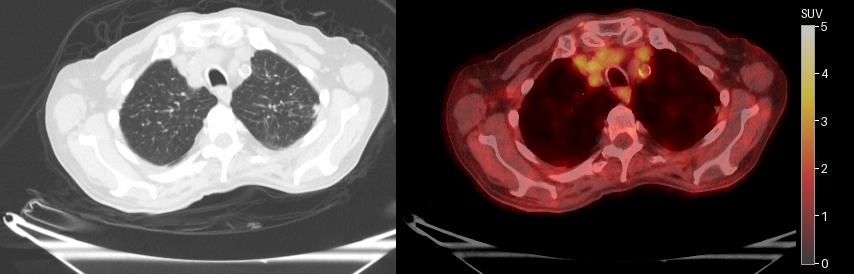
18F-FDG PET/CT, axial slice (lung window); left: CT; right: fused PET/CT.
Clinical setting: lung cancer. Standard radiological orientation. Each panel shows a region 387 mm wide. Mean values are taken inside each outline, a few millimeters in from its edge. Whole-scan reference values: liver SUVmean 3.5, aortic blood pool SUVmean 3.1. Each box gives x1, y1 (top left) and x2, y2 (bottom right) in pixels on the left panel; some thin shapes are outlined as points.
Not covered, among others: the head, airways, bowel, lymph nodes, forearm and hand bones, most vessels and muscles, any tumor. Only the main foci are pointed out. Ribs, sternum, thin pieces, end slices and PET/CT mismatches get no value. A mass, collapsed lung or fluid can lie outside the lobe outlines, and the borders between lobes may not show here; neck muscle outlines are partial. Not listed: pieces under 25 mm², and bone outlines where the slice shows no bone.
Thoracic level.
On this slice:
Left upper lobe: x1=231 y1=50 x2=319 y2=149; SUVmean 0.6, well below the liver
Right upper lobe: x1=120 y1=59 x2=217 y2=165; SUVmean 0.6, well below the liver
Left deep back muscles: x1=230 y1=152 x2=255 y2=175; SUVmean 1.4
Right deep back muscles: x1=196 y1=159 x2=219 y2=181; SUVmean 1.5
Left clavicle: x1=222 y1=24 x2=242 y2=43; SUVmean 1.2
Right clavicle: x1=180 y1=30 x2=203 y2=46; SUVmean 1.3
Left scapula: outline 353,106 357,106 357,112 345,121 330,151 329,161 335,169 325,173 319,165 313,164 295,182 294,171 326,148 340,130 341,112
Right scapula: outline 80,135 92,135 99,155 107,164 127,178 152,185 155,196 146,187 133,184 121,195 114,194 118,187 117,178 99,160 94,148 79,140
Sternum: x1=187 y1=18 x2=232 y2=35
Vertebrae (parts of three levels): x1=208 y1=105 x2=232 y2=118 and outline 223,118 232,119 236,140 242,146 228,160 222,180 221,160 207,153 206,149 213,146 226,150 232,145 234,140 226,131 219,132 212,140 209,137 209,121 and x1=194 y1=162 x2=203 y2=171; SUVmean 1.7
Right ribs: x1=151 y1=40 x2=173 y2=61 and x1=121 y1=81 x2=132 y2=95 and x1=109 y1=112 x2=118 y2=127 and x1=117 y1=143 x2=136 y2=161 and outline 191,158 193,160 189,173 167,180 156,178 170,173
Left ribs: x1=250 y1=29 x2=275 y2=52 and x1=300 y1=67 x2=312 y2=80 and x1=320 y1=92 x2=327 y2=106 and x1=301 y1=123 x2=323 y2=146